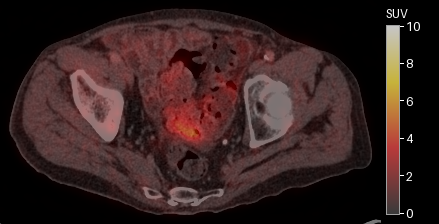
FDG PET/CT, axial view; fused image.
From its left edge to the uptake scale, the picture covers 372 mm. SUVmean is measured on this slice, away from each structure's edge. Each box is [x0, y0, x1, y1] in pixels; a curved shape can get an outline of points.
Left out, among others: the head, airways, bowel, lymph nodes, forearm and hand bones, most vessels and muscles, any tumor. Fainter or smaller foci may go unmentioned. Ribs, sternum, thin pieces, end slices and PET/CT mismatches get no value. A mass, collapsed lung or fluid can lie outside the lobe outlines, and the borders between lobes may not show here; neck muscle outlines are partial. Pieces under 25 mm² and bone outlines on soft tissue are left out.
Pelvic level.
On this slice:
Urinary bladder: [166, 103, 209, 141]; peak SUV 5.0 in this picture
Left external iliac or femoral artery: [263, 50, 275, 60]
Right external iliac artery: [111, 52, 119, 62]
Left external iliac or femoral vein: [249, 60, 264, 73]
Right external iliac vein: [120, 61, 133, 83]
Left gluteus maximus: outline 342,140 347,140 347,153 335,162 293,166 257,183 245,193 229,193 232,184 240,177 266,161; SUVmean about 0.7
Right gluteus maximus: outline 35,140 71,147 105,161 133,181 141,196 131,196 115,183 84,169 48,159 37,148; SUVmean about 0.7
Left gluteus medius: [302, 90, 347, 146]; SUVmean about 0.8
Right gluteus medius: outline 37,78 41,80 45,105 51,113 99,151 71,143 54,145 31,134 25,120 26,97 32,81; SUVmean about 0.9
Left gluteus minimus: outline 323,83 330,86 330,96 321,113 301,133 288,137 289,130 305,113; SUVmean about 0.7
Right gluteus minimus: outline 49,69 58,74 68,100 90,124 93,136 72,125 52,106 46,89; SUVmean about 0.9
Left iliopsoas: [263, 52, 315, 79]; SUVmean about 0.9
Right iliopsoas: [60, 49, 119, 88]; SUVmean about 1.1
Left ilium and acetabulum: [243, 74, 293, 146]; SUVmean about 0.4
Right ilium: [71, 70, 122, 140]; SUVmean about 1.2
Sacrum: [168, 187, 222, 205] and [143, 187, 162, 197]; SUVmean about 0.5
Left femur: [267, 95, 292, 116]
Increased uptake in or close to the urinary bladder lies at [177, 123, 197, 136]; peak SUV 5.0 in this picture.